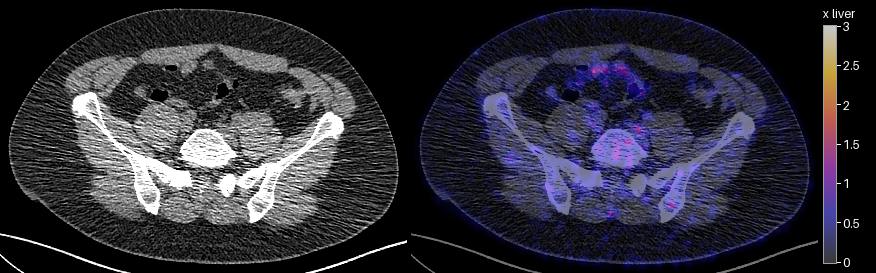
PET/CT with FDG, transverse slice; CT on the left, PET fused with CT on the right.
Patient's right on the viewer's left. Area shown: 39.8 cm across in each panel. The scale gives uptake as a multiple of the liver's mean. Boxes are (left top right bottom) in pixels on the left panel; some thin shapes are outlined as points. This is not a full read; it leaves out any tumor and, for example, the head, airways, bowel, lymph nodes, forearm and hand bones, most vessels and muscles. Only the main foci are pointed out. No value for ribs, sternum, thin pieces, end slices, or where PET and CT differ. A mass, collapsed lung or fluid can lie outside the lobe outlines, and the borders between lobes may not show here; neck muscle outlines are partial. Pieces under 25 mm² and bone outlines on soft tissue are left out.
Pelvic level.
On this slice:
- Left iliac artery: (233 114 239 122)
- Right iliac artery: (182 110 195 119)
- Left iliac vein: (217 123 235 142)
- Right iliac vein: (179 118 192 131)
- Left deep back muscles: (208 198 244 222); mean uptake 0.1 times the liver's
- Right deep back muscles: (162 190 196 220); mean uptake 0.2 times the liver's
- Left gluteus maximus: (276 195 315 219); mean uptake 0.2 times the liver's
- Right gluteus maximus: (89 175 133 216); mean uptake 0.1 times the liver's
- Left gluteus medius: (277 138 336 196); mean uptake 0.2 times the liver's
- Right gluteus medius: (76 118 132 183); mean uptake 0.3 times the liver's
- Left iliopsoas: (234 112 316 160); mean uptake 0.2 times the liver's
- Right iliopsoas: (102 104 178 151); mean uptake 0.2 times the liver's
- Left ilium: outline 327,112 341,118 341,133 325,137 286,166 276,178 272,206 258,220 250,222 248,201 259,191 266,164 276,163 304,146; mean uptake 0.5 times the liver's
- Right ilium: outline 86,92 96,95 102,119 119,142 147,158 145,168 159,192 156,214 146,210 137,199 133,166 128,158 92,120 74,111 74,98; mean uptake 0.5 times the liver's
- Sacrum: (146 157 192 186) and (220 166 264 189); mean uptake 0.3 times the liver's
- Vertebra: (180 129 236 165); mean uptake 0.7 times the liver's